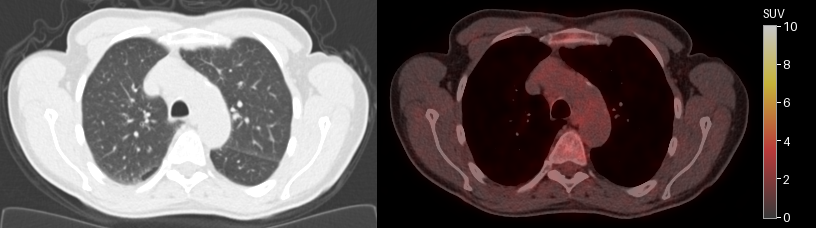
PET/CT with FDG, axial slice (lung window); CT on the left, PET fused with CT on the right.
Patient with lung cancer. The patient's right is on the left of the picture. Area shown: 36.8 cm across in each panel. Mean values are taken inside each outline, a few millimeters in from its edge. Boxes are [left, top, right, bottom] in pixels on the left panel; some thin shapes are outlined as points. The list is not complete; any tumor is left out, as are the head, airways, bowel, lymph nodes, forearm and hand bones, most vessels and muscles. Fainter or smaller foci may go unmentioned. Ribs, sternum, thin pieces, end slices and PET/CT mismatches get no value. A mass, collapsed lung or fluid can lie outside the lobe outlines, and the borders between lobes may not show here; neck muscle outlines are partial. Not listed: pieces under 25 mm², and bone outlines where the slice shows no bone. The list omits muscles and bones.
The slice passes through the chest.
On this slice:
Left lower lobe: [210, 144, 279, 186]; SUVmean about 0.5
Left upper lobe: [180, 38, 292, 160]; SUVmean about 0.5
Right upper lobe: [81, 38, 183, 184]; SUVmean about 0.5
Aorta: [163, 67, 229, 146]; SUVmean about 1.5